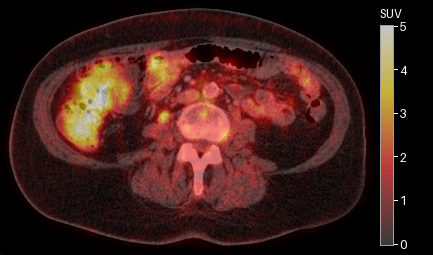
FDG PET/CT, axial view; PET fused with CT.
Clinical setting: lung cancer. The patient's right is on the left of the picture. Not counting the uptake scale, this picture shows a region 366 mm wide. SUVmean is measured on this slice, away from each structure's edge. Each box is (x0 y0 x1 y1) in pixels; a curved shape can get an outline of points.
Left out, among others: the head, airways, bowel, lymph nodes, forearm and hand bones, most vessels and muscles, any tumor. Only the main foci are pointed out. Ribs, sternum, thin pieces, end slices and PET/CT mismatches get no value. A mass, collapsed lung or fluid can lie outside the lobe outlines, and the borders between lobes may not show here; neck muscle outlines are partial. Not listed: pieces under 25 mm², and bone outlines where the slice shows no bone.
Abdominal level.
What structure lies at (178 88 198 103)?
Inferior vena cava, SUVmean about 1.9.
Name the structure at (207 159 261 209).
Left deep back muscles, SUVmean about 1.0.
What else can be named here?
Right psoas: (145 111 172 141); SUVmean about 1.5
Right deep back muscles: (133 158 189 204); SUVmean about 0.9
Left psoas: (230 108 254 146); SUVmean about 1.3
Vertebrae (parts of two levels): (178 102 229 140) and (178 144 191 158) and (212 145 221 161) and outline 190,148 198,159 212,151 217,161 207,163 201,171 203,187 200,194 195,192 195,170 192,162 182,160; SUVmean about 1.8
Aorta: (202 82 218 98); SUVmean about 1.7
There is increased uptake outside the named organs at (71 80 109 138) (peak over SUV 5, where the scale ends).